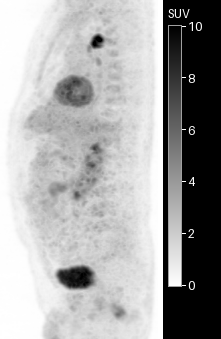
FDG PET of the trunk, maximum intensity projection, seen from the left side, from the shoulders to the upper thighs; darker means more uptake.
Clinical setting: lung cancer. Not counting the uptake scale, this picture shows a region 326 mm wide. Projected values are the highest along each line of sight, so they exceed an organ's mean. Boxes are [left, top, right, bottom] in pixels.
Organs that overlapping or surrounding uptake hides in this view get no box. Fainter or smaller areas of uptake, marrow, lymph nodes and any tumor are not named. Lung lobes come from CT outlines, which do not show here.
Heart [45, 67, 101, 113]: peak SUV 8.1 in this picture. The urinary bladder is at [54, 263, 98, 290], peak above SUV 10, the top of the scale. Kidney region, [62, 136, 108, 206], peak SUV 7.7 in this picture.
There is a focus of increased uptake at the level of the chest (peak above SUV 10, the top of the scale), at [89, 33, 111, 49]. Focal uptake at the level of the chest, at [85, 43, 92, 53]: peak SUV 4.9 in this picture. There is a focus of increased uptake at the level of the chest (peak SUV 4.3 in this picture), at [95, 56, 101, 66].
Further areas of uptake project over the abdomen or pelvis at [48, 182, 66, 197] and [113, 305, 124, 318]; brightest of these: peak SUV 5.7 in this picture.